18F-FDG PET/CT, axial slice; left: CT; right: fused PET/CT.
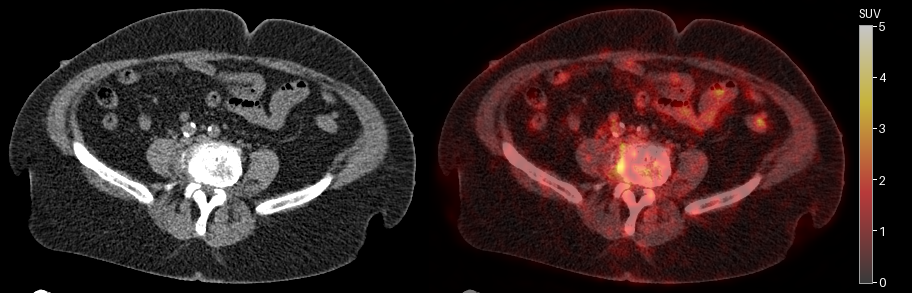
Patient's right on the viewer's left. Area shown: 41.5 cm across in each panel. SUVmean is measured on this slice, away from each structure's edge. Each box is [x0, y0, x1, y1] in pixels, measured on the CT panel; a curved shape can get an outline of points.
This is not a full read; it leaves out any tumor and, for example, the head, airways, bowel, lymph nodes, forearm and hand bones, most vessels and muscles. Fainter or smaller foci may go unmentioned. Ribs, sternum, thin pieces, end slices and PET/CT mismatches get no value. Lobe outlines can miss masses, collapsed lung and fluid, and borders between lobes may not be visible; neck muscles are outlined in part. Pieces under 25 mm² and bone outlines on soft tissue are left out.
Lower abdomen, at the iliac crests.
Left common iliac artery at [207, 125, 219, 137]. The right common iliac artery is at [181, 122, 196, 137]. Left common iliac vein: [197, 135, 208, 141]. Right common iliac vein at [180, 138, 191, 144]. Left paraspinal muscles, [209, 205, 254, 246], mean SUV 1.0. The right paraspinal muscles are at [154, 196, 196, 237], mean SUV 0.7. The right gluteus medius is at outline 80,168 93,171 104,181 123,188 133,198 124,201 95,189 81,177, mean SUV 0.8. Left psoas muscle, [247, 150, 277, 189], mean SUV 1.0. The right psoas muscle is at [149, 139, 180, 174], mean SUV 1.0. Left iliac bone, outline 326,175 331,175 330,183 310,200 270,214 260,214 255,209 263,202 310,187, mean SUV 1.0. Right iliac bone outline 75,141 110,170 143,185 153,198 151,203 138,200 128,190 110,183 81,163 75,155: mean SUV 1.1. The vertebrae (parts of two levels) are at [189, 148, 242, 186] and [184, 182, 199, 197] and [166, 184, 174, 189] and [215, 188, 225, 197] and [194, 190, 222, 234], mean SUV 1.8.